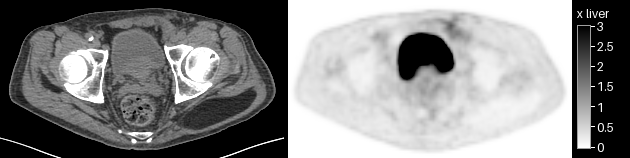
[18F]FDG PET/CT, transverse slice; CT on the left, PET in inverted gray scale on the right.
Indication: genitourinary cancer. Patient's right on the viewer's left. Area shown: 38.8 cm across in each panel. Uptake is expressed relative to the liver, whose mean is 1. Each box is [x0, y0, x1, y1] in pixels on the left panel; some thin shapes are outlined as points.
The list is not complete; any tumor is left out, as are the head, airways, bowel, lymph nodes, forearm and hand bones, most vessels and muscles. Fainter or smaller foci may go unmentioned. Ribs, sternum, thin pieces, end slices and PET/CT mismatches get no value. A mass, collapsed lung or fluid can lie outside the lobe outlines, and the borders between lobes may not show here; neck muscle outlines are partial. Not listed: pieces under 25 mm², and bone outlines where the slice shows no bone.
Pelvic level.
Anatomy and uptake:
- Urinary bladder: [112, 30, 164, 78]; peak above 3 times the liver's mean, the top of the scale
- Left external iliac or femoral artery: [178, 31, 186, 37]
- Right external iliac or femoral artery: [86, 33, 92, 39]
- Left external iliac or femoral vein: [170, 35, 179, 42]
- Right external iliac or femoral vein: [92, 38, 100, 46]
- Left gluteus maximus: outline 252,78 256,79 259,85 257,90 255,90 253,86 250,86 239,93 228,96 224,95 225,91 235,89 and [160, 124, 188, 139]; mean uptake 0.3 times the liver's
- Right gluteus maximus: outline 29,86 107,125 117,132 121,139 114,140 103,136 35,105 26,95 26,89; mean uptake 0.3 times the liver's
- Left gluteus medius: [228, 76, 243, 89]
- Right gluteus medius: outline 34,44 40,49 38,68 40,83 53,94 37,90 31,79 30,60; mean uptake 0.4 times the liver's
- Left gluteus minimus: [223, 55, 232, 77]
- Right gluteus minimus: outline 47,52 46,61 48,68 51,71 49,73 63,84 63,88 51,81 42,70 42,63
- Left iliopsoas: [184, 25, 211, 45]; mean uptake 0.4 times the liver's
- Right iliopsoas: [61, 31, 87, 47]; mean uptake 0.4 times the liver's
- Left hip bone around the acetabulum: [165, 45, 211, 103]; mean uptake 0.5 times the liver's
- Right ilium and acetabulum: [65, 48, 108, 103]; mean uptake 0.5 times the liver's
- Sacrum: [128, 133, 152, 141]
- Left femur: [185, 47, 219, 82]; mean uptake 0.2 times the liver's
- Right femur: [59, 54, 88, 83]; mean uptake 0.2 times the liver's